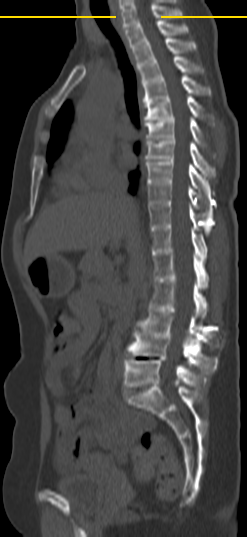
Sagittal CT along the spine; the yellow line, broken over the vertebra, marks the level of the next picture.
Level: T1.
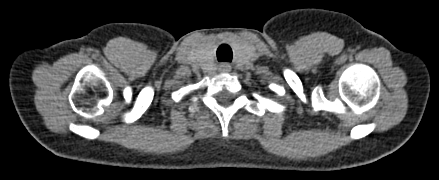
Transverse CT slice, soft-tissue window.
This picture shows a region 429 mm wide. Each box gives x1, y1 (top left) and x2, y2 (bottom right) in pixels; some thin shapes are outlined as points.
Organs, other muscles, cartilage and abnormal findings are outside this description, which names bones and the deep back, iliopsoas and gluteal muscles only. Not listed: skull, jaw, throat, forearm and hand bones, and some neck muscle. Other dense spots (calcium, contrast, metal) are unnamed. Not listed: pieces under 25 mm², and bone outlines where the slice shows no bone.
[{"structure": "T1 vertebra", "location": "outline 219,74 235,77 239,90 222,88 207,96 223,108 234,102 244,103 227,122 227,135 223,135 219,117 212,108 202,99 190,99 204,97 211,79"}, {"structure": "part of T2", "location": "x1=236 y1=96 x2=264 y2=115"}, {"structure": "left 1st rib", "location": "x1=270 y1=85 x2=284 y2=95"}, {"structure": "left 2nd rib", "location": "x1=254 y1=94 x2=282 y2=110"}, {"structure": "right 1st rib", "location": "x1=173 y1=80 x2=205 y2=101"}, {"structure": "left clavicle", "location": "x1=284 y1=69 x2=305 y2=100"}, {"structure": "right clavicle", "location": "x1=123 y1=87 x2=152 y2=122"}, {"structure": "left humerus", "location": "x1=339 y1=64 x2=379 y2=114"}, {"structure": "right humerus", "location": "x1=69 y1=65 x2=112 y2=118"}, {"structure": "left scapula", "location": "x1=311 y1=88 x2=350 y2=112 and x1=351 y1=124 x2=374 y2=138"}, {"structure": "right scapula", "location": "x1=71 y1=124 x2=98 y2=138 and x1=125 y1=89 x2=134 y2=109"}, {"structure": "left deep back muscles", "location": "x1=231 y1=112 x2=258 y2=136"}, {"structure": "right deep back muscles", "location": "x1=191 y1=111 x2=218 y2=135"}]